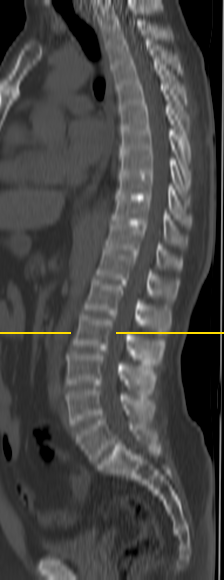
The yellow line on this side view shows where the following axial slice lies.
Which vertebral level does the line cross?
The line crosses the L2 vertebral body.
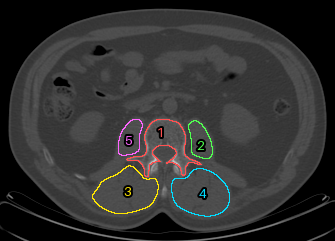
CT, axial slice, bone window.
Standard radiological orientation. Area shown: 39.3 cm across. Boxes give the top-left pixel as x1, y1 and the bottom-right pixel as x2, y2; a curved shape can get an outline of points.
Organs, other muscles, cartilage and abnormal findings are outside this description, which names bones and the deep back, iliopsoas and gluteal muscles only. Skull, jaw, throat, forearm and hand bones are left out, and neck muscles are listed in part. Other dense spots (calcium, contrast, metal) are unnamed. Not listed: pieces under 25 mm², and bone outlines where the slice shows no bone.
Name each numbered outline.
1: L2 vertebra
2: left psoas
3: right deep back muscles
4: left deep back muscles
5: right psoas
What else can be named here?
Part of L1: x1=151 y1=163 x2=157 y2=171 and x1=173 y1=165 x2=178 y2=173 and x1=162 y1=187 x2=166 y2=195
Left 11th rib: x1=285 y1=151 x2=292 y2=162
Right 11th rib: x1=43 y1=149 x2=52 y2=164
Right 12th rib: x1=78 y1=175 x2=84 y2=179